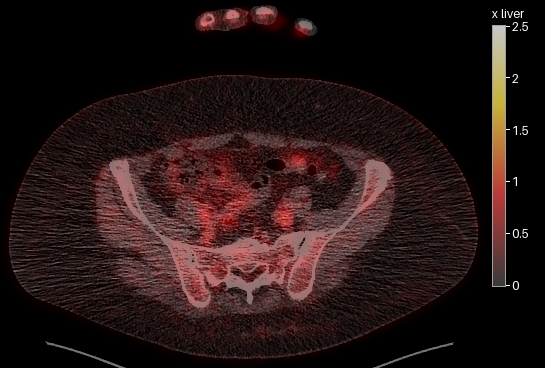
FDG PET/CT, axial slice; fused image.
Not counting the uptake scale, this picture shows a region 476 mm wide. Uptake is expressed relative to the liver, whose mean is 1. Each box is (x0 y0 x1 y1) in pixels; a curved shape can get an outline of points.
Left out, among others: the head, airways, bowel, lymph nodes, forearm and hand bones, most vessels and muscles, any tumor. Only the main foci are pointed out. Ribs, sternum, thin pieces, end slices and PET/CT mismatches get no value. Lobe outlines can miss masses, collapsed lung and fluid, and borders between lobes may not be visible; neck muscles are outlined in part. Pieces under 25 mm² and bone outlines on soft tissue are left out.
The slice passes through the pelvis.
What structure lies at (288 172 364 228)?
Left iliopsoas muscle, about 0.2 x liver.
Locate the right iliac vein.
At (205 218 214 228).
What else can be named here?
Left iliac artery: (283 198 288 206)
Left iliac vein: (278 209 293 225)
Left paraspinal muscles: (257 289 284 311); about 0.2 x liver
Left iliac bone: outline 367,160 380,161 387,167 389,179 385,189 326,243 317,258 310,291 305,297 294,299 288,292 288,280 305,241 304,232 329,230 351,214 363,198; about 0.4 x liver
Right iliac artery: (206 212 214 217)
Right iliac bone: outline 115,160 127,161 139,206 149,220 172,239 191,246 191,261 210,294 206,306 198,307 189,301 171,251 128,206 109,167; about 0.4 x liver
Right iliopsoas muscle: (135 184 207 239); about 0.3 x liver
Right gluteus maximus: outline 121,256 142,264 173,284 182,295 185,309 174,308 123,279 112,265 115,258; about 0.2 x liver
Left gluteus maximus: (317 266 348 291); about 0.2 x liver
Sacrum: (191 232 303 303); about 0.5 x liver
Right gluteus minimus: outline 109,180 116,183 122,199 139,222 128,219 121,212 109,185
Right paraspinal muscles: (214 290 244 312); about 0.2 x liver
Left gluteus medius: outline 388,187 393,192 393,203 384,228 344,262 323,269 320,261 335,236 370,209; about 0.2 x liver
Right gluteus medius: outline 100,187 108,190 114,205 129,223 144,230 167,252 176,272 173,277 158,271 133,249 112,245 101,235 95,217 95,193; about 0.3 x liver